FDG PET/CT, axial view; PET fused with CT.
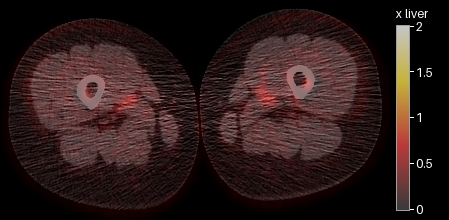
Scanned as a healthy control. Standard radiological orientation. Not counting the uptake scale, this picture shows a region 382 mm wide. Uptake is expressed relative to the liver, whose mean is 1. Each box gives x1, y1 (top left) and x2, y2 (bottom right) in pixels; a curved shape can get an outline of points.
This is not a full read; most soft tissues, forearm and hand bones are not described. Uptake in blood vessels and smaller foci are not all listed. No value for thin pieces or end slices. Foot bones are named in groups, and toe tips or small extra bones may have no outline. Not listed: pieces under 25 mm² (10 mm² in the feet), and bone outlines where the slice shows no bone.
Thighs.
On this slice:
- Left femur: x1=286 y1=65 x2=314 y2=99; mean uptake 0.2 times the liver's
- Right femur: x1=76 y1=74 x2=104 y2=109; mean uptake 0.2 times the liver's